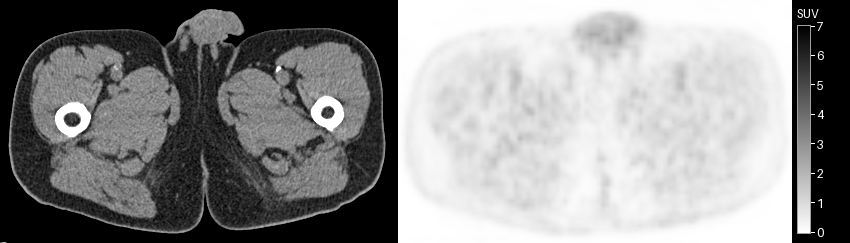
FDG PET/CT, axial slice; CT on the left, PET in inverted gray scale on the right.
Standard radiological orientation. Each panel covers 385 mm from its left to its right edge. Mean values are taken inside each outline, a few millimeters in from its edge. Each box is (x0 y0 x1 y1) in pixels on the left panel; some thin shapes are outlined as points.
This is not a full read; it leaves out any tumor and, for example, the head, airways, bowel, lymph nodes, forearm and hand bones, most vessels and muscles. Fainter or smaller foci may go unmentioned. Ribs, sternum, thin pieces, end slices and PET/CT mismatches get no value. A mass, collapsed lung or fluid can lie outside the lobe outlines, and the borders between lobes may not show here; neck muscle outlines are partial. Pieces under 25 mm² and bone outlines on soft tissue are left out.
Level of the upper thighs, below the pelvic bones.
Anatomy and uptake:
Left gluteus maximus: (277 144 342 197); SUVmean 0.8
Right gluteus maximus: (56 150 150 213); SUVmean 0.9
Left femur: (311 96 343 130); SUVmean 0.8
Right femur: (55 102 89 136); SUVmean 0.8